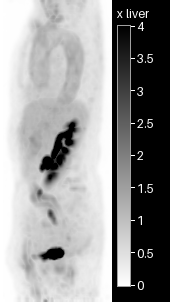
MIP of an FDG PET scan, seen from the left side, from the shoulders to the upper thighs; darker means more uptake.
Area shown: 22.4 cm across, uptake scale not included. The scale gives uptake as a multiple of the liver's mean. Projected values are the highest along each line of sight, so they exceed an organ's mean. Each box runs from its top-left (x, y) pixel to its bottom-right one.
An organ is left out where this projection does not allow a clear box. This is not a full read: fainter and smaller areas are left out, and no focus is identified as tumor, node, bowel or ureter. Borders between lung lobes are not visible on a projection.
| Structure | Location | Uptake |
|---|---|---|
| bladder | (27, 246) to (66, 262) | peak above the display maximum of 4 x liver |
| kidney region | (39, 119) to (80, 195) | peak above the display maximum of 4 x liver |
There is a focus of increased uptake at the level of the lower neck or upper chest (up to 1.6 x liver), at (50, 14) to (55, 19).
Further increased uptake at (36, 189) to (42, 197) (up to 3.0 x liver) lies outside the named organs, though on this projection it may overlap them. There is also increased uptake at (47, 209) to (55, 222) and (54, 246) to (62, 254) on this projection (highest among them: peak above the display maximum of 4 x liver).